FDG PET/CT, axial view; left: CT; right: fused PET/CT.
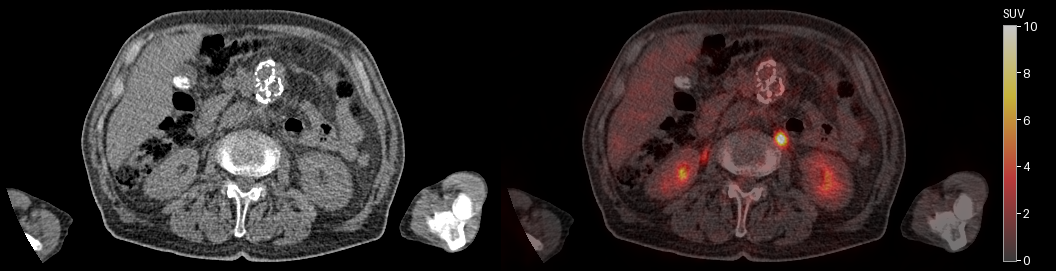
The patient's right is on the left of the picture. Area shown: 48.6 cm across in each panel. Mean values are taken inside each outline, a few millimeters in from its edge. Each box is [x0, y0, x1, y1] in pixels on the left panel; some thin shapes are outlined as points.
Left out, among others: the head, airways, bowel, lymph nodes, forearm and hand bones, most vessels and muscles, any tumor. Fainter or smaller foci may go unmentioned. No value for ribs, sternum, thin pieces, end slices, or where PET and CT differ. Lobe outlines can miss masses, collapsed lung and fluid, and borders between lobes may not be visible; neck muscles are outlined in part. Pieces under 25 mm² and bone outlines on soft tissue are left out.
The slice passes through the abdomen.
Gallbladder at [173, 65, 195, 81]. The left kidney is at [299, 153, 351, 209], mean SUV 2.0. Right kidney [146, 148, 198, 198]: mean SUV 2.1. Liver [106, 33, 202, 167]: mean SUV 1.0. Pancreas [204, 94, 229, 112]: mean SUV 0.8. The IVC is at [221, 103, 246, 126], mean SUV 0.7. Left paraspinal muscles, [249, 199, 306, 241], mean SUV 0.5. The right paraspinal muscles are at [173, 196, 232, 239], mean SUV 0.4. Left psoas muscle at [279, 154, 288, 181]. The right psoas muscle is at [204, 151, 214, 176]. Vertebrae (parts of two levels) [218, 150, 278, 176] and [227, 185, 258, 236] and [259, 188, 265, 196]: mean SUV 0.9.
On PET there is increased uptake at [322, 171, 331, 190], in or next to the left kidney (SUV up to 4.8 here). Increased uptake in or close to the right kidney lies at [177, 166, 186, 180]; SUV up to 6.7 here.
There is increased uptake outside the named organs at [273, 131, 286, 146] (peak above the display maximum of SUV 10).